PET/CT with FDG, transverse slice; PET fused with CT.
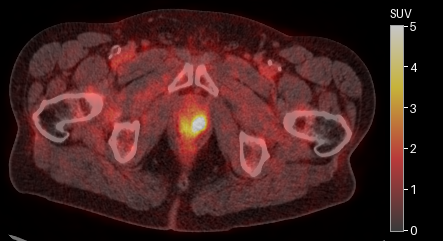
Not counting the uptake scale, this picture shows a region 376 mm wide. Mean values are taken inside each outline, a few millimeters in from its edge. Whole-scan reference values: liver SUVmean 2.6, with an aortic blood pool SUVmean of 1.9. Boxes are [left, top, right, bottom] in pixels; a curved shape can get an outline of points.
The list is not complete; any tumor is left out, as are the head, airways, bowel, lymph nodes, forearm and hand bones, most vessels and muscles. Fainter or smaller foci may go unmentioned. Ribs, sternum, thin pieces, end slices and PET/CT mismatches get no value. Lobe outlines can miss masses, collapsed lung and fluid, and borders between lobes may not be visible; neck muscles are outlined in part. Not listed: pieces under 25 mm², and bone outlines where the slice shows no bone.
Pelvic level.
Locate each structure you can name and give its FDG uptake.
| Structure | Location | Uptake |
|---|---|---|
| right femoral artery | [112, 46, 119, 54] | - |
| left gluteus maximus | [195, 164, 331, 214] | mean SUV 0.6 |
| right gluteus maximus | [35, 142, 162, 208] | mean SUV 0.5 |
| left iliopsoas muscle | [280, 75, 310, 103] | mean SUV 0.6 |
| right iliopsoas muscle | [75, 56, 107, 83] | mean SUV 0.7 |
| left ischium | [240, 132, 268, 177] | mean SUV 1.1 |
| left pubis | [195, 64, 218, 97] | mean SUV 1.3 |
| right ischium | [109, 121, 139, 163] | mean SUV 1.2 |
| right body of the pubic bone | [168, 62, 191, 92] | mean SUV 1.4 |
| left femur | [282, 110, 350, 156] | mean SUV 0.6 |
| right femur | [33, 92, 104, 142] | mean SUV 0.7 |
There is also increased uptake at [192, 116, 204, 132] (peak above the display maximum of SUV 5), outside the named organs.